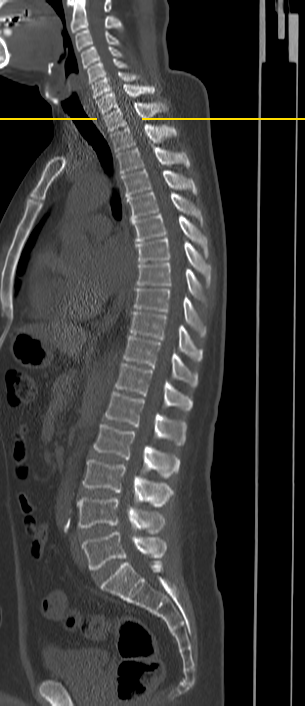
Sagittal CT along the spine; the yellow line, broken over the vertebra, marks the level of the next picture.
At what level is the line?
The line runs through the body of T1.
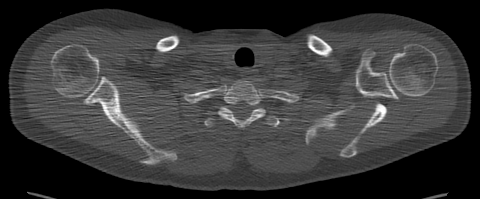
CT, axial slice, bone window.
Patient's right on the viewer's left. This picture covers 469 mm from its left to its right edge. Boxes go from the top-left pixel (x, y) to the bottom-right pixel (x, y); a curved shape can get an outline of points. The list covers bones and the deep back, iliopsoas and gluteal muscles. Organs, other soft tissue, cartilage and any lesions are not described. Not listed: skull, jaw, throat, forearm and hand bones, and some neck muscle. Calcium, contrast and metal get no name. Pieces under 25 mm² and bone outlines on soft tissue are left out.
T1 vertebra: (223, 82) to (259, 105) and (219, 111) to (262, 127). The part of T2 is at (265, 115) to (278, 127) and (205, 117) to (216, 127) and (253, 108) to (264, 114) and (220, 108) to (232, 113). The left 1st rib is at (262, 90) to (298, 102). The right 1st rib is at (183, 86) to (224, 102). Left clavicle: (307, 35) to (332, 57). The right clavicle is at (156, 36) to (179, 52). The left humerus is at (388, 44) to (438, 96). The right humerus is at (51, 44) to (99, 97). The left scapula is at outline (367, 50) (374, 52) (371, 67) (387, 74) (398, 99) (384, 97) (381, 102) (388, 110) (386, 117) (361, 136) (354, 154) (341, 156) (340, 150) (357, 134) (366, 119) (365, 99) (355, 85) (355, 72) and (307, 114) to (337, 138). Right scapula: outline (101, 76) (121, 85) (123, 108) (136, 120) (145, 139) (159, 149) (173, 151) (174, 159) (155, 163) (142, 161) (144, 152) (104, 117) (100, 106) (84, 103) (84, 97). Left deep back muscles: (246, 123) to (275, 151). Right deep back muscles at (206, 122) to (236, 153).